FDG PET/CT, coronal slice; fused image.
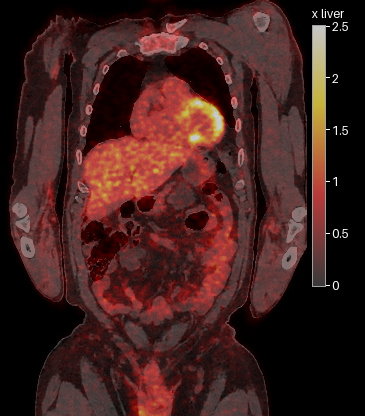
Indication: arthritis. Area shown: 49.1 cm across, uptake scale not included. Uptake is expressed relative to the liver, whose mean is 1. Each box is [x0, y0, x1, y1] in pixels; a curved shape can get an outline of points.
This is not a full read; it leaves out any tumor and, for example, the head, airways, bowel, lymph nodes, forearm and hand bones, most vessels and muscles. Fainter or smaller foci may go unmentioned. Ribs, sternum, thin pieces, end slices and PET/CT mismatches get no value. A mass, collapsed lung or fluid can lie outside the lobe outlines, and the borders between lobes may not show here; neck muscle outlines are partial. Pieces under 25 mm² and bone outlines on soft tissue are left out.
The plane lies in the front part of the trunk.
Liver [84, 136, 196, 218]: here 1.0 times the whole liver's mean. Right middle lobe, [84, 99, 134, 150], mean uptake 0.1 times the liver's. Left upper lobe [165, 46, 234, 125]: mean uptake 0.1 times the liver's. Right upper lobe [93, 55, 145, 105]: mean uptake 0.1 times the liver's. Pancreas: outline 170,181 174,181 174,183 167,191 167,193 163,196 163,199 161,201 156,194. Stomach [181, 151, 214, 184] and [168, 184, 193, 206] and [137, 196, 163, 213]: mean uptake 0.5 times the liver's. Myocardium [178, 100, 224, 145]: mean uptake 1.6 times the liver's. Right atrium, [129, 94, 149, 135], mean uptake 0.7 times the liver's. The left ventricle is at [188, 106, 218, 141], mean uptake 1.1 times the liver's. The right ventricle is at [145, 90, 192, 145], mean uptake 0.8 times the liver's. The pulmonary artery is at [162, 77, 186, 89], mean uptake 0.8 times the liver's. Left clavicle at [166, 19, 186, 31]. Left humerus [253, 11, 269, 31] and [292, 206, 306, 221]: mean uptake 0.1 times the liver's. Right humerus [12, 202, 25, 218]: mean uptake 0.1 times the liver's. Sternum: [136, 32, 176, 54]. Right ribs: [117, 50, 127, 56] and [103, 65, 108, 73] and [93, 84, 98, 94] and [85, 104, 92, 114] and [80, 126, 86, 135] and [76, 150, 81, 164] and [78, 182, 86, 191]. Left ribs: [181, 36, 187, 45] and [198, 42, 207, 49] and [216, 57, 222, 64] and [225, 75, 230, 84] and [231, 96, 236, 108] and [235, 120, 239, 131] and [237, 149, 243, 166] and [239, 180, 243, 183].